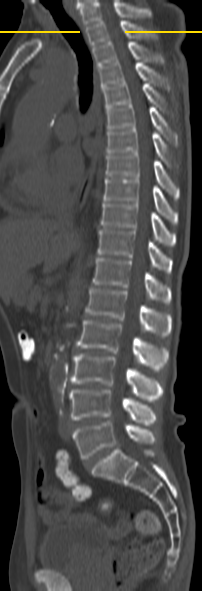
The yellow line on this side view shows where the following axial slice lies.
Level: T2.
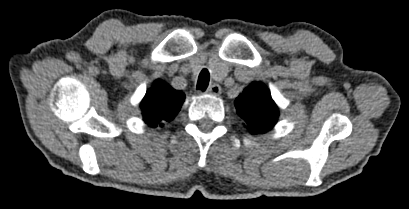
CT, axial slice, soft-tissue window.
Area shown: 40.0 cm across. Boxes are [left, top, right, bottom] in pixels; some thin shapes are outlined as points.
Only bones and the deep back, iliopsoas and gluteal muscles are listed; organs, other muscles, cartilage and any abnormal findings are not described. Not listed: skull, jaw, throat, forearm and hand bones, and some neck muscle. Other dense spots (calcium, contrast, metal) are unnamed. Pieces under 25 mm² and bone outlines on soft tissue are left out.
Structures:
T2: [190, 95, 224, 122] and outline 188,124 192,124 202,133 210,133 220,126 225,129 205,150 202,165 199,163 199,143 186,131
Part of T3: [233, 140, 238, 146]
Left rib 1: [271, 87, 287, 108]
Left rib 2: [274, 121, 292, 137]
Right rib 1: [131, 86, 144, 105]
Right rib 2: [128, 118, 142, 132]
Left clavicle: [219, 34, 261, 66]
Right clavicle: [152, 30, 196, 61]
Right humerus: [51, 78, 90, 123]
Left scapula: outline 333,115 346,117 351,125 350,132 329,144 318,173 319,183 309,185 306,183 310,174 308,163 300,158 288,158 285,153 308,149
Right scapula: [67, 106, 119, 174]
Left paraspinal muscles: [210, 140, 238, 168]
Right paraspinal muscles: [170, 137, 198, 165]